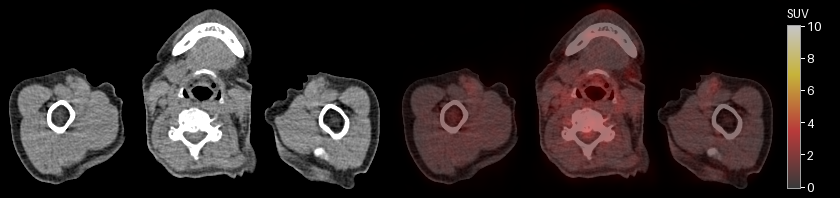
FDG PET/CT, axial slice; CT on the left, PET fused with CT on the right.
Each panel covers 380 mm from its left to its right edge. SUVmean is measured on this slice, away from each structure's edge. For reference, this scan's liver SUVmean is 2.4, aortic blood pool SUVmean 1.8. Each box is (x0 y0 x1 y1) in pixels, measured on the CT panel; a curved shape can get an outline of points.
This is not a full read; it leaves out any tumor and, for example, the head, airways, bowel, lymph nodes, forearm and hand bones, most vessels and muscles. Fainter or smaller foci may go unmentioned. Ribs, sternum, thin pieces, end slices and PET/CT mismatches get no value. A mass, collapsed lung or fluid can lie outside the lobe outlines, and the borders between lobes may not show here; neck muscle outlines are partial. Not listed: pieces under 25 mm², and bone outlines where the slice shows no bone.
Level of the middle cervical spine.
Anatomy and uptake:
- Left deep back muscles (part): (204 145 220 159)
- Left humerus: (319 104 349 140); SUVmean about 0.6
- Right humerus: (47 100 74 133); SUVmean about 1.2
- Left scapula: (315 148 327 157)
- Cervical vertebrae (parts of two levels): (182 108 201 118) and outline 181,113 190,120 197,120 204,113 214,119 209,122 210,126 220,125 217,128 220,138 207,139 200,146 197,158 180,138 173,139 168,135 172,126 177,130 181,125; SUVmean about 1.7